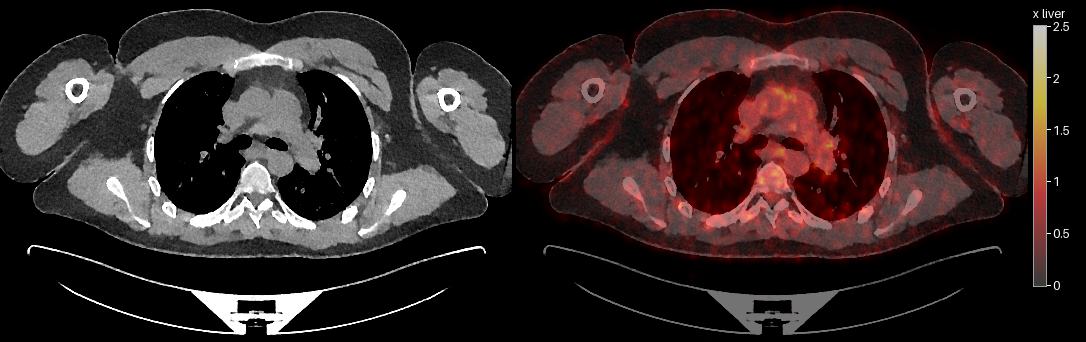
[18F]FDG PET/CT, axial slice; CT on the left, PET fused with CT on the right.
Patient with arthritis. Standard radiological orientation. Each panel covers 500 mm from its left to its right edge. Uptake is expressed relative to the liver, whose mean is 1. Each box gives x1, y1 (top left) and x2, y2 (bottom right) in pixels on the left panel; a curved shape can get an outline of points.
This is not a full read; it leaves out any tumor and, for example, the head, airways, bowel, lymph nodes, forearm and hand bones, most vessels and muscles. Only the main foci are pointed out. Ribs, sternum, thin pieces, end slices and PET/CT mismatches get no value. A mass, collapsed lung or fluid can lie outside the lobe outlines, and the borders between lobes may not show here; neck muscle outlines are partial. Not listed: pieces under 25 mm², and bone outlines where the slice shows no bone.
Thoracic level.
| Structure | Location | Uptake |
|---|---|---|
| lower lobe of the left lung | x1=278 y1=165 x2=349 y2=221 | about 0.4 x liver |
| lower lobe of the right lung | outline 238,154 244,161 234,190 225,203 201,215 179,209 200,196 | about 0.3 x liver |
| upper lobe of the left lung | x1=298 y1=70 x2=372 y2=203 | about 0.2 x liver |
| upper lobe of the right lung | x1=153 y1=71 x2=237 y2=207 | about 0.3 x liver |
| aorta | x1=239 y1=87 x2=269 y2=115 and x1=269 y1=153 x2=294 y2=175 | about 0.7 x liver |
| pulmonary artery | outline 277,91 293,95 297,122 316,159 310,167 301,164 291,143 279,131 249,131 269,110 | about 0.8 x liver |
| left paraspinal muscles | x1=261 y1=216 x2=291 y2=235 | about 0.5 x liver |
| right paraspinal muscles | x1=218 y1=216 x2=253 y2=235 | about 0.4 x liver |
| left humerus | x1=437 y1=87 x2=461 y2=110 | about 0.2 x liver |
| right humerus | x1=64 y1=78 x2=88 y2=103 | about 0.2 x liver |
| left scapula | outline 401,190 406,193 403,203 385,216 375,229 361,235 361,230 372,227 378,222 378,216 385,215 394,194 | - |
| right scapula | outline 109,177 119,180 128,206 133,209 132,213 141,220 146,220 148,226 143,226 133,218 126,202 110,192 107,187 | - |
| sternum | x1=234 y1=53 x2=292 y2=68 | - |
| vertebrae (parts of two levels) | x1=239 y1=164 x2=272 y2=193 and x1=224 y1=196 x2=254 y2=222 and x1=258 y1=199 x2=284 y2=222 and x1=252 y1=216 x2=260 y2=227 | about 1.0 x liver |
| right ribs | x1=161 y1=80 x2=182 y2=102 and x1=147 y1=137 x2=153 y2=161 and x1=149 y1=177 x2=159 y2=195 and outline 237,189 240,191 239,194 219,221 202,227 189,222 194,217 203,216 221,207 and x1=163 y1=202 x2=174 y2=216 | - |
| left ribs | x1=337 y1=74 x2=359 y2=94 and x1=372 y1=131 x2=377 y2=159 and x1=365 y1=177 x2=373 y2=196 and outline 276,194 293,213 314,223 314,228 300,227 291,223 284,214 and x1=343 y1=206 x2=356 y2=222 | - |